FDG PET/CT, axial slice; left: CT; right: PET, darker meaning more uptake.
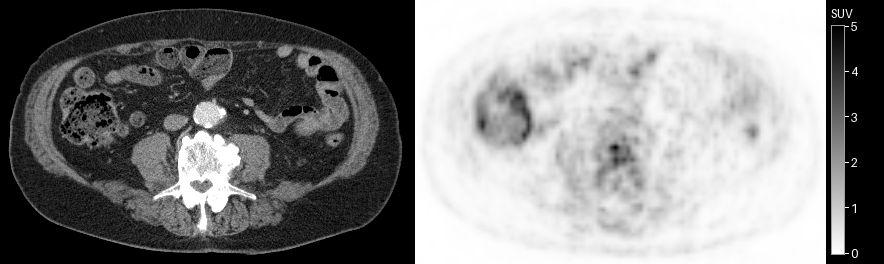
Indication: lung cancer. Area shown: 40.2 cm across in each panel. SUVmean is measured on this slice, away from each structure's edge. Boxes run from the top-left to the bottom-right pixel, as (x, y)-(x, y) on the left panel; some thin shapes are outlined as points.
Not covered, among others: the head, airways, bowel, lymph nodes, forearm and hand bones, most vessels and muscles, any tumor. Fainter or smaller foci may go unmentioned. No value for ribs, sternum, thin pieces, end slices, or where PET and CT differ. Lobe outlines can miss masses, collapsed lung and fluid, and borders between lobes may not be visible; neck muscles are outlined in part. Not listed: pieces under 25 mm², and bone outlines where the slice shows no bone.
The slice passes through the abdomen.
Structures:
- Aorta: (193, 103)-(222, 126); SUVmean 1.3
- Inferior vena cava: (163, 113)-(187, 129); SUVmean 0.9
- Left deep back muscles: (211, 198)-(278, 234); SUVmean 0.7
- Right deep back muscles: (131, 200)-(198, 234); SUVmean 0.8
- Left psoas: (236, 135)-(268, 182); SUVmean 0.7
- Right psoas: (134, 133)-(168, 183); SUVmean 1.1
- Vertebrae (parts of two levels): outline (199, 132) (213, 139) (218, 135) (222, 139) (221, 148) (226, 152) (231, 149) (229, 146) (238, 149) (238, 163) (234, 165) (228, 161) (225, 180) (255, 196) (251, 199) (233, 192) (220, 208) (217, 196) (208, 192) (202, 206) (204, 229) (200, 228) (202, 209) (195, 194) (189, 194) (185, 203) (182, 194) (154, 197) (179, 182) (179, 152) (183, 138) (193, 139) and (186, 195)-(196, 206) and (208, 195)-(219, 211); SUVmean 2.2